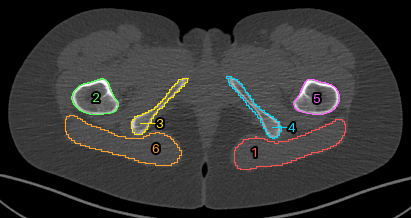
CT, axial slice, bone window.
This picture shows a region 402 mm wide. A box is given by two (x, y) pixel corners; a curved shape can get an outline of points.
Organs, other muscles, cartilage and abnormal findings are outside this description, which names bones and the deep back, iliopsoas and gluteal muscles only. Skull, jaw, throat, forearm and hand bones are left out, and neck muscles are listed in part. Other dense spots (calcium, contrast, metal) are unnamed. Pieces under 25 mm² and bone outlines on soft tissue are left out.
Pelvic level.
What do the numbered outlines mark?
1: left gluteus maximus
2: right femur
3: right inferior pubic (ischiopubic) ramus and ischium
4: left inferior pubic (ischiopubic) ramus and ischium
5: left femur
6: right gluteus maximus
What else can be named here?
Right iliopsoas: (108, 69)-(113, 77)